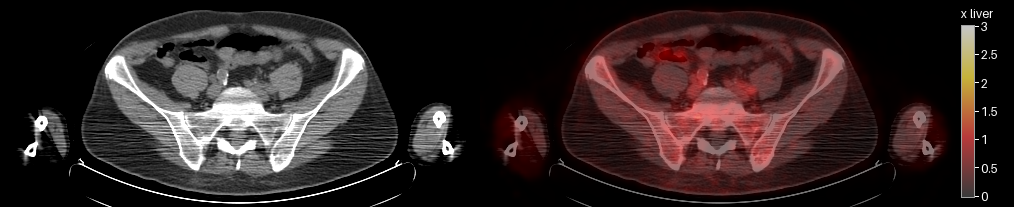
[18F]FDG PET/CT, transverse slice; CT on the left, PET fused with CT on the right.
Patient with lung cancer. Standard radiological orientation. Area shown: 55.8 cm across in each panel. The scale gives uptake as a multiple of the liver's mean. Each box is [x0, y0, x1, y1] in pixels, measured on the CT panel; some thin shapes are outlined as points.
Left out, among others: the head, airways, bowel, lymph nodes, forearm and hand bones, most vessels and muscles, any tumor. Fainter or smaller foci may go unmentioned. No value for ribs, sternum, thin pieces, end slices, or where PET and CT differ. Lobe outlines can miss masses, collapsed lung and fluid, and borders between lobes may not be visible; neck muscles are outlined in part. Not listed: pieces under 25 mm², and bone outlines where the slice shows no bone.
The slice passes through the pelvis.
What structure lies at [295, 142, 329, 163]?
Left gluteus maximus, mean uptake 0.3 times the liver's.
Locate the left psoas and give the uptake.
At [270, 65, 300, 96]; mean uptake 0.4 times the liver's.
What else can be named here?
Right iliac vein: [207, 82, 221, 97]
Left deep back muscles: [243, 152, 267, 174]; mean uptake 0.4 times the liver's
Right psoas: [173, 65, 206, 95]; mean uptake 0.4 times the liver's
Left iliacus: outline 337,66 339,70 333,87 310,107 297,110 294,104 327,81; mean uptake 0.3 times the liver's
Right gluteus maximus: [154, 147, 178, 163]
Left gluteus medius: outline 359,75 364,76 365,85 361,99 352,113 322,138 303,144 303,137 315,118; mean uptake 0.3 times the liver's
Left ilium: outline 345,49 360,56 363,61 361,69 321,105 304,127 288,163 275,171 270,161 275,143 289,127 294,114 312,110 335,86; mean uptake 0.7 times the liver's
Right deep back muscles: [205, 152, 232, 173]; mean uptake 0.5 times the liver's
Left iliac artery: [264, 84, 273, 92]
Right iliac artery: [217, 67, 227, 82]
Right iliacus: outline 138,81 181,104 181,107 171,109 162,106 140,88
Right gluteus medius: outline 113,82 168,127 175,141 172,147 160,142 125,115 110,91 109,84; mean uptake 0.4 times the liver's
Left iliac vein: [244, 80, 268, 101]
Vertebra: [227, 88, 247, 93]
Right ilium: outline 116,56 123,57 134,83 147,97 163,109 182,112 184,123 201,145 203,160 196,170 180,155 179,145 166,118 131,90 106,76 106,66; mean uptake 0.7 times the liver's
Sacrum: [185, 102, 291, 145] and [217, 140, 254, 155]; mean uptake 0.8 times the liver's